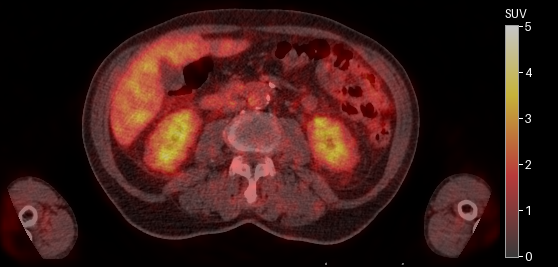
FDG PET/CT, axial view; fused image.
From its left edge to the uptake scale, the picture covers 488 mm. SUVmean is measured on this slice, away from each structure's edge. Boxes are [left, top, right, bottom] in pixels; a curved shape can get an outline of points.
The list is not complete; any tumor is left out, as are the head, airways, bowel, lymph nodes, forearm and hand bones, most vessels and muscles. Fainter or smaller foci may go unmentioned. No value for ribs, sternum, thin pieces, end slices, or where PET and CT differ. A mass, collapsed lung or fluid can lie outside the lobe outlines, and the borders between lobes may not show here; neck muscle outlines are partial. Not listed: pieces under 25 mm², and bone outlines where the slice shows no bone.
The slice passes through the abdomen.
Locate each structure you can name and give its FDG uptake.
Outlined structures:
- Gallbladder: [158, 57, 182, 86]; mean SUV 1.0, below the liver
- Left kidney: [308, 117, 356, 169]; mean SUV 2.6, above the liver
- Right kidney: [145, 110, 199, 169]; mean SUV 2.8, above the liver
- Liver: outline 175,31 197,34 205,41 245,41 248,46 227,56 209,52 182,66 168,56 161,56 157,72 164,85 164,95 159,110 130,143 118,143 111,126 111,102 117,77 137,51; mean SUV 2.2
- Pancreas: [223, 82, 241, 92]
- Aorta: [248, 91, 270, 107]; mean SUV 1.6, below the liver
- IVC: [223, 99, 245, 112]
- Left paraspinal muscles: [260, 173, 319, 221]; mean SUV 0.7
- Right paraspinal muscles: [183, 173, 242, 217]; mean SUV 0.7
- Left psoas muscle: [283, 119, 307, 163]; mean SUV 0.8
- Right psoas muscle: [195, 121, 224, 160]; mean SUV 0.7
- Vertebrae (parts of two levels): outline 235,121 241,122 236,128 238,141 253,145 255,148 270,147 271,149 264,152 261,150 238,150 228,140 229,127 and [229, 156, 241, 175] and [265, 157, 274, 175] and [235, 164, 250, 176] and [255, 164, 268, 178] and [245, 181, 256, 201]